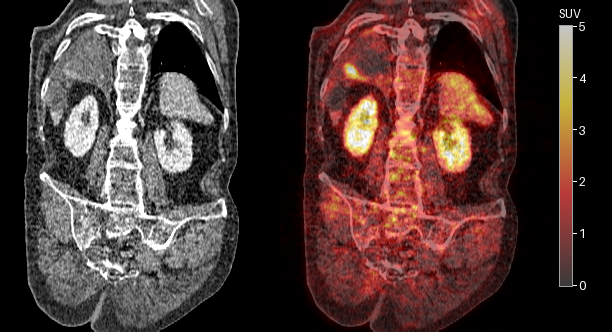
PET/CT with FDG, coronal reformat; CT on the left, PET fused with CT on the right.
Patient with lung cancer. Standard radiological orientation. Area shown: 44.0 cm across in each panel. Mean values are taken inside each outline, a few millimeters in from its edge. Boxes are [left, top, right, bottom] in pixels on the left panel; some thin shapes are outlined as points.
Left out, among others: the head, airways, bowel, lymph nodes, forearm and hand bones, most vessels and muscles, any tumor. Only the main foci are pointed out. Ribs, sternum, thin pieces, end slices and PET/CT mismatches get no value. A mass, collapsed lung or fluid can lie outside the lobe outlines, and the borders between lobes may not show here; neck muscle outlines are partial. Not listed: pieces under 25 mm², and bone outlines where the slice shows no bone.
The plane lies in the back part of the trunk.
Anatomy and uptake:
Left kidney: [154, 120, 191, 172]; SUVmean 3.6
Right kidney: [64, 96, 97, 157]; SUVmean 4.2
Liver: [49, 107, 63, 125] and [65, 83, 70, 87]
Left lower lobe: [151, 23, 223, 110]; SUVmean 0.3
Spleen: [159, 73, 212, 123]; SUVmean 2.4
Left deep back muscles: [135, 0, 158, 18]; SUVmean 0.5
Right deep back muscles: [105, 0, 127, 23]; SUVmean 0.6
Left gluteus maximus: [114, 264, 209, 325]; SUVmean 0.7
Right gluteus maximus: [36, 231, 96, 301]; SUVmean 1.0
Left gluteus medius: [170, 219, 223, 267]; SUVmean 1.1
Right gluteus medius: [40, 186, 67, 233]; SUVmean 1.6
Left psoas: [142, 135, 166, 205]; SUVmean 1.2
Left iliopsoas: [163, 203, 211, 218]; SUVmean 0.9
Right psoas: [85, 126, 107, 185]; SUVmean 1.4
Right iliacus: [55, 182, 75, 192]
Left hip bone: outline 218,199 223,199 224,217 189,218 177,227 167,247 152,248 148,245 151,233 161,219 179,221 198,214 202,216 210,211 212,204 216,203; SUVmean 1.2
Right hip bone: outline 41,173 47,174 52,183 64,193 66,191 67,195 82,199 86,233 84,239 78,245 72,235 69,204 40,179 39,174; SUVmean 1.6
Sacrum and coccyx: [79, 199, 162, 248] and [87, 259, 136, 284]; SUVmean 1.6
Left scapula: [194, 0, 210, 14]; SUVmean 1.3
Vertebrae (parts of 11 levels): [130, 8, 133, 16] and [145, 13, 152, 20] and [123, 19, 141, 29] and [111, 28, 129, 40] and [133, 28, 145, 38] and [117, 41, 145, 67] and [115, 66, 146, 87] and [115, 86, 143, 104] and [117, 105, 138, 125] and [111, 126, 134, 145] and [107, 144, 139, 168] and [104, 165, 140, 187] and [101, 186, 141, 205]; SUVmean 1.9
Right ribs: outline 86,13 104,16 98,20 79,23 72,27 68,33 65,33 69,24 and [96, 24, 105, 33] and [53, 41, 68, 61] and [41, 81, 47, 97] and [39, 126, 43, 140]
Left ribs: [180, 9, 187, 14] and [154, 13, 178, 20] and outline 181,19 183,19 184,21 190,21 197,26 202,42 201,39 197,37 and [153, 26, 158, 33] and [205, 54, 218, 82] and [224, 109, 227, 128]
Increased uptake in or close to the left kidney lies at [166, 152, 173, 162] and [181, 150, 183, 153]; highest among them: peak above SUV 5, the top of the scale. Increased uptake in or close to the right kidney lies at [70, 139, 88, 145], [79, 129, 91, 136] and [82, 101, 93, 113]; highest among them: peak above SUV 5, the top of the scale.
A focus of increased uptake lies in the chest, right of the midline, at [68, 68, 75, 72]; peak above SUV 5, the top of the scale.